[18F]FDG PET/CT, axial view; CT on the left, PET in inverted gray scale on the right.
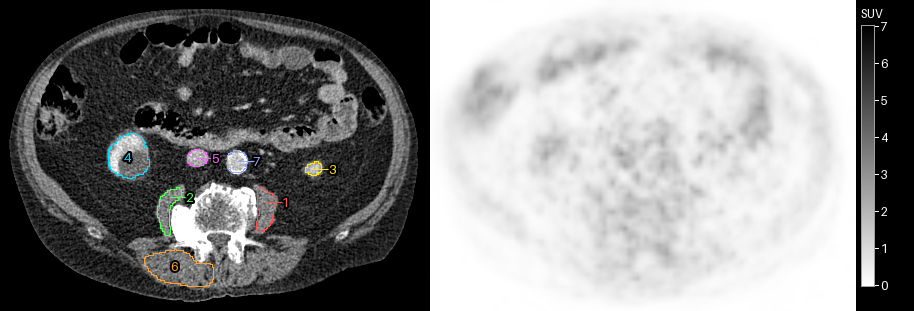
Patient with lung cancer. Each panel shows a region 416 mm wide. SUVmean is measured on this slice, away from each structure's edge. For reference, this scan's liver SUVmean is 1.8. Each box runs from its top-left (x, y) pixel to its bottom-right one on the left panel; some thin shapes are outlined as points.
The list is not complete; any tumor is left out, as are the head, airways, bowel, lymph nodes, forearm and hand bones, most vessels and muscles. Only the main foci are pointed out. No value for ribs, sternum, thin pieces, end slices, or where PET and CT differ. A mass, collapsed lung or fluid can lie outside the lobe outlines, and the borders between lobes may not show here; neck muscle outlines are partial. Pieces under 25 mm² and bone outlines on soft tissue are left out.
Abdomen.
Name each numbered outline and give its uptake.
1: left psoas, SUVmean 0.9
2: right psoas, SUVmean 1.1
3: left kidney
4: right kidney
5: inferior vena cava, SUVmean 1.9, similar to the liver
6: right deep back muscles, SUVmean 0.9
7: aorta, SUVmean 1.7, similar to the liver
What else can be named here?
Left deep back muscles: (227, 246) to (296, 285); SUVmean 0.8
Vertebrae (parts of two levels): (173, 189) to (261, 262) and (228, 249) to (235, 259); SUVmean 1.4
Right rib: (88, 227) to (99, 235)
Left rib: (337, 230) to (347, 237)